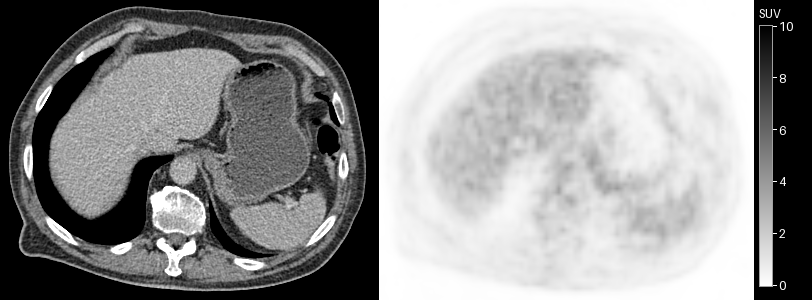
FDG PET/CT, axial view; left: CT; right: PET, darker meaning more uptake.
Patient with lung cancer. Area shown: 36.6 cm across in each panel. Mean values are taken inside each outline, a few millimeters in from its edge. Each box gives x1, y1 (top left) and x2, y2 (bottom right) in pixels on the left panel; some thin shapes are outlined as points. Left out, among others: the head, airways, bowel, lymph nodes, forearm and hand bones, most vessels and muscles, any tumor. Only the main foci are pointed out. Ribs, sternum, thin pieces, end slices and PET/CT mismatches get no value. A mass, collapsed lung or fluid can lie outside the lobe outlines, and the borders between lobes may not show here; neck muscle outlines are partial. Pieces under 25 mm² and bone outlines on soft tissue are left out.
Lower chest and upper abdomen.
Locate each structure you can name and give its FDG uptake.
Liver, x1=51 y1=49 x2=241 y2=214, SUVmean 2.4. Left lower lobe: outline 210,206 216,222 234,244 263,256 241,256 224,246 211,228 and x1=330 y1=104 x2=337 y2=122. Right lower lobe, outline 107,49 110,49 109,54 93,70 50,133 47,171 61,199 80,216 95,220 124,199 137,164 150,156 170,156 153,170 147,181 144,222 140,231 118,243 82,239 56,222 40,202 33,171 33,133 37,116 65,75, SUVmean 0.5, well below the liver. The spleen is at x1=230 y1=187 x2=326 y2=249, SUVmean 2.2, similar to the liver. The stomach is at x1=197 y1=59 x2=309 y2=205, SUVmean 1.2, below the liver. Aorta x1=170 y1=156 x2=196 y2=185: SUVmean 2.7, similar to the liver. The inferior vena cava is at x1=141 y1=138 x2=161 y2=152. Portal and splenic vein: x1=285 y1=198 x2=295 y2=208. Left deep back muscles, x1=182 y1=252 x2=238 y2=279, SUVmean 0.8. Right deep back muscles, x1=110 y1=246 x2=166 y2=272, SUVmean 1.0. Vertebrae (parts of two levels) x1=151 y1=187 x2=204 y2=222 and x1=154 y1=221 x2=161 y2=229 and x1=185 y1=241 x2=195 y2=249 and outline 157,243 167,244 173,250 181,250 184,247 193,250 190,254 182,256 176,263 180,269 176,276 171,276 165,271 170,260: SUVmean 2.2. Right ribs: x1=36 y1=87 x2=50 y2=111 and x1=24 y1=146 x2=32 y2=179 and x1=48 y1=218 x2=78 y2=245 and x1=111 y1=243 x2=132 y2=253. Left ribs at x1=333 y1=93 x2=344 y2=123 and x1=339 y1=155 x2=347 y2=179 and x1=307 y1=216 x2=333 y2=245 and x1=234 y1=258 x2=261 y2=269.